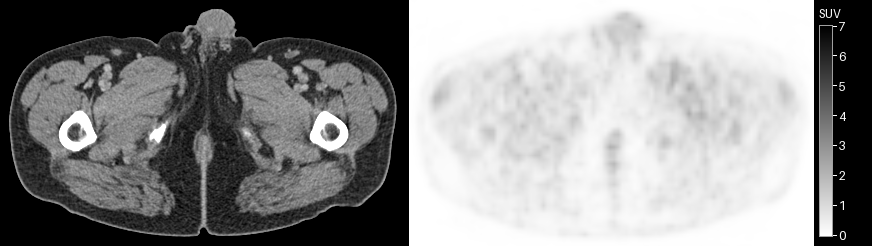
PET/CT with FDG, axial view; CT on the left, PET in inverted gray scale on the right.
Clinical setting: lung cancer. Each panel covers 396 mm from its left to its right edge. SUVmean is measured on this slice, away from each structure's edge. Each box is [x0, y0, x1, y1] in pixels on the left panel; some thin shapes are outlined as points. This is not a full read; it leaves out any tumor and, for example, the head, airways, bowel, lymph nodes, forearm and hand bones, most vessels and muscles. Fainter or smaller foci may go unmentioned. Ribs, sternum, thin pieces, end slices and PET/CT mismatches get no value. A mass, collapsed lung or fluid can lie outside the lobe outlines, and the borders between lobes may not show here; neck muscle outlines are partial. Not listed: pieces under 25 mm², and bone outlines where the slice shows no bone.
Pelvis.
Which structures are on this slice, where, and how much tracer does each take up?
Outlined structures:
- Left gluteus maximus: [240, 163, 345, 211]; SUVmean 0.6
- Right gluteus maximus: [59, 163, 170, 213]; SUVmean 0.6
- Right ischium: [151, 125, 165, 142]
- Left femur: [310, 111, 347, 150]; SUVmean 1.1
- Right femur: [59, 111, 96, 150]; SUVmean 0.9